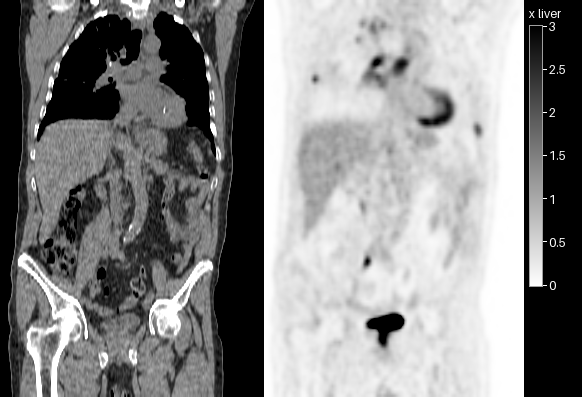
18F-FDG PET/CT, coronal view; left: CT; right: PET, darker meaning more uptake.
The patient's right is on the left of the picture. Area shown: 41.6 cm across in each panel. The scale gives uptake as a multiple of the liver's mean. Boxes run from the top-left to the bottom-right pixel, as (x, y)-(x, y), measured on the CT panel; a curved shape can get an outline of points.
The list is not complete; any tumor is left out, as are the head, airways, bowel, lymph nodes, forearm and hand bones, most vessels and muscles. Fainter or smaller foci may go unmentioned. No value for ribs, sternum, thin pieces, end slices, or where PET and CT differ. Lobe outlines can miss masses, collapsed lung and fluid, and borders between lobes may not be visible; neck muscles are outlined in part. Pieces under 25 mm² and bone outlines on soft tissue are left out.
The plane lies in the middle of the trunk.
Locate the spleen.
At (187, 141)-(202, 162).
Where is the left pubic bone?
At (128, 347)-(136, 365).
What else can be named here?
Left gluteus medius: (202, 288)-(206, 299)
Right adrenal gland: (109, 153)-(114, 168)
Liver: (35, 119)-(113, 243) and (119, 138)-(129, 149); mean uptake on this slice 1.0 times the whole liver's mean
Left external iliac vein: (143, 297)-(151, 308)
Left atrium: (121, 81)-(161, 115); mean uptake 0.8 times the liver's
Right humerus: (48, 0)-(74, 12); mean uptake 0.2 times the liver's
Right middle lobe: (93, 69)-(100, 74)
Left lower lobe: outline (193, 113) (203, 113) (204, 116) (208, 116) (208, 130) (211, 134) (215, 152) (212, 149) (211, 141) (202, 128) (198, 127) (197, 124) (187, 124)
Right common iliac vein: (105, 244)-(113, 252)
Left iliac artery: (148, 291)-(153, 299)
Pulmonary artery: (146, 59)-(159, 71) and (109, 69)-(122, 77); mean uptake 0.7 times the liver's
Left iliopsoas: (153, 266)-(191, 299) and (176, 325)-(189, 352); mean uptake 0.3 times the liver's
Left ventricle: (149, 97)-(178, 121); mean uptake 1.1 times the liver's
Right ribs: (94, 13)-(105, 18) and (75, 25)-(82, 37) and (62, 47)-(68, 55) and (54, 63)-(58, 71) and (48, 78)-(52, 87) and (46, 94)-(50, 102) and (40, 106)-(45, 118) and (34, 125)-(38, 137) and (31, 150)-(34, 158) and (31, 178)-(35, 190)
Right iliac artery: (102, 250)-(107, 258) and (82, 297)-(85, 302)
Right inferior pubic (ischiopubic) ramus: (99, 353)-(107, 368)
Right gluteus minimus: (29, 275)-(48, 324); mean uptake 0.4 times the liver's
Right iliopsoas: outline (100, 209) (107, 209) (109, 216) (107, 237) (93, 274) (84, 284) (77, 299) (73, 299) (72, 296) (68, 296) (59, 287) (56, 287) (55, 283) (48, 280) (42, 269) (48, 275) (59, 275) (60, 278) (67, 278) (68, 281) (74, 280) (83, 234) (88, 225) (97, 218); mean uptake 0.4 times the liver's
Right upper lobe: (72, 16)-(129, 68); mean uptake 0.4 times the liver's
Left upper lobe: (154, 13)-(208, 115); mean uptake 0.3 times the liver's
Right femur: (27, 316)-(80, 396); mean uptake 0.2 times the liver's
Left gluteus minimus: (191, 278)-(205, 308); mean uptake 0.3 times the liver's
Pancreas: (151, 156)-(170, 174); mean uptake 0.5 times the liver's
Stomach: (140, 131)-(166, 155); mean uptake 0.9 times the liver's
Right lower lobe: (37, 47)-(118, 137); mean uptake 0.3 times the liver's
Inferior vena cava: (108, 169)-(121, 246) and outline (120, 106) (121, 112) (125, 116) (132, 116) (132, 118) (123, 127) (119, 127) (118, 124) (115, 125) (116, 130) (123, 134) (122, 140) (116, 146) (110, 122) (111, 125) (119, 112)
Urinary bladder: (101, 313)-(139, 330); peak above 3 times the liver's mean, the top of the scale
Myocardium: outline (163, 94) (177, 94) (178, 97) (184, 100) (186, 118) (182, 124) (177, 124) (176, 127) (159, 127) (158, 124) (152, 124) (149, 121) (148, 116) (156, 119) (157, 122) (173, 122) (177, 118) (179, 112) (177, 103) (173, 99) (169, 99) (168, 96) (163, 96); peak above 3 times the liver's mean, the top of the scale
Vertebrae (parts of two levels): (119, 0)-(149, 8) and (133, 13)-(145, 18)
Left ribs: (174, 16)-(181, 24) and (193, 34)-(199, 43) and (204, 56)-(208, 65) and (207, 72)-(210, 80) and (209, 91)-(214, 99) and (209, 106)-(214, 115) and (210, 125)-(216, 137) and (216, 147)-(220, 162) and (212, 178)-(216, 187)
Left femur: (157, 313)-(179, 333); mean uptake 0.2 times the liver's
Right clavicle: (90, 0)-(97, 5)
Right gluteus medius: (17, 272)-(34, 330); mean uptake 0.4 times the liver's
Right ilium and acetabulum: outline (20, 256) (30, 256) (41, 274) (51, 284) (54, 284) (55, 288) (58, 288) (63, 294) (67, 294) (68, 297) (74, 297) (77, 300) (85, 319) (87, 337) (84, 337) (84, 331) (71, 318) (53, 318) (52, 306) (43, 290) (42, 284) (33, 274) (18, 265); mean uptake 0.5 times the liver's
Left common iliac vein: (110, 250)-(117, 258)
Left common iliac artery: (118, 247)-(125, 262)
Right external iliac vein: (86, 300)-(91, 308)
Left clavicle: (176, 0)-(183, 5)
Right atrium: (122, 103)-(133, 115)
Aorta: (125, 153)-(148, 240) and (144, 38)-(159, 52); mean uptake 0.8 times the liver's
Left ilium and acetabulum: outline (206, 259) (211, 263) (211, 268) (200, 274) (197, 280) (194, 281) (184, 305) (181, 308) (177, 308) (176, 312) (166, 312) (157, 324) (153, 325) (154, 333) (151, 333) (149, 330) (149, 313) (154, 303) (157, 300) (173, 300) (179, 291) (185, 287) (196, 266) (199, 266) (200, 263) (205, 263); mean uptake 0.3 times the liver's
On PET there is increased uptake at (103, 313)-(140, 346), in or next to the urinary bladder (peak above 3 times the liver's mean, the top of the scale).
A focus of increased uptake lies in the chest, near the midline, next to the right upper lobe and the pulmonary artery, at (100, 53)-(122, 87); peak above 3 times the liver's mean, the top of the scale. There is a focus of increased uptake in the chest, left of the midline, next to the pulmonary artery (peak uptake 2.9 times the liver's mean), at (127, 56)-(144, 77). Focal uptake in the chest, right of the midline, next to a right rib and the right lower lobe, at (48, 75)-(53, 80): peak uptake 2.1 times the liver's mean. Focal uptake in the right lung field, in or next to the right upper lobe, at (106, 22)-(111, 33): peak uptake 1.7 times the liver's mean.
There is increased uptake outside the named organs at (100, 256)-(105, 265) (peak above 3 times the liver's mean, the top of the scale).